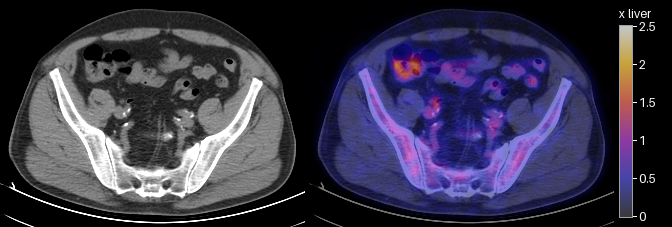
FDG PET/CT, axial view; CT on the left, PET fused with CT on the right.
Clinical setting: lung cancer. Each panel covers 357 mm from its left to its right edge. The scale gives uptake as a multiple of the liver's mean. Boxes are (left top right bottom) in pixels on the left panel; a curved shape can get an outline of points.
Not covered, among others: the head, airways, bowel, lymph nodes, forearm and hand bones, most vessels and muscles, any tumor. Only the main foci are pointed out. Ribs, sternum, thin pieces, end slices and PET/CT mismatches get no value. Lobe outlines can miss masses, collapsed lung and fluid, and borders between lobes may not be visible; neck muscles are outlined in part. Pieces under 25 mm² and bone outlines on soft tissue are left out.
Pelvic level.
| Structure | Location | Uptake |
|---|---|---|
| left iliac artery | (179 110 193 117) | - |
| right iliac artery | (125 106 130 111) | - |
| left iliac vein | (180 117 193 128) | - |
| right iliac vein | (114 107 124 118) | - |
| right deep back muscles | (127 193 138 198) | - |
| left gluteus maximus | outline 266,166 274,166 275,175 256,189 200,205 192,205 188,201 217,184 | mean uptake 0.2 times the liver's |
| right gluteus maximus | outline 31,148 57,164 98,182 107,189 109,198 91,198 43,180 29,165 27,153 | mean uptake 0.3 times the liver's |
| left gluteus medius | (215 101 280 177) | mean uptake 0.2 times the liver's |
| right gluteus medius | (30 92 88 167) | mean uptake 0.3 times the liver's |
| left gluteus minimus | outline 261,90 267,96 267,103 256,125 246,136 234,143 247,125 256,96 | mean uptake 0.2 times the liver's |
| right gluteus minimus | outline 47,82 50,83 57,105 73,133 58,121 48,106 45,97 | - |
| left iliopsoas | (197 83 250 134) | mean uptake 0.3 times the liver's |
| right iliopsoas | (66 83 114 126) | mean uptake 0.4 times the liver's |
| left ilium | outline 253,79 259,80 261,86 245,127 220,154 202,185 195,191 188,192 189,177 197,162 201,142 221,132 232,122 248,97 | mean uptake 0.8 times the liver's |
| right ilium | outline 54,69 58,70 77,113 104,136 112,170 112,178 105,185 98,178 83,141 62,113 49,74 | mean uptake 0.8 times the liver's |
| sacrum | (106 140 198 196) | mean uptake 0.6 times the liver's |